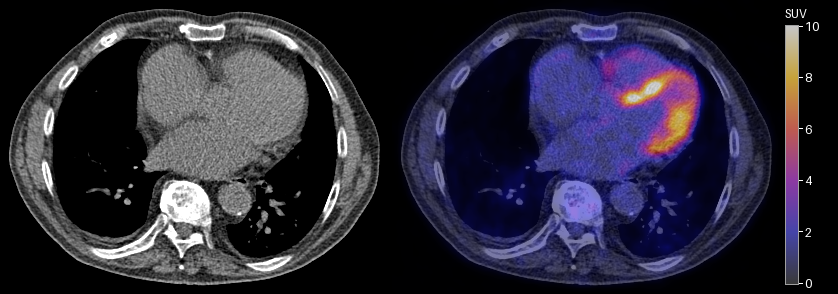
[18F]FDG PET/CT, axial view; left: CT; right: fused PET/CT.
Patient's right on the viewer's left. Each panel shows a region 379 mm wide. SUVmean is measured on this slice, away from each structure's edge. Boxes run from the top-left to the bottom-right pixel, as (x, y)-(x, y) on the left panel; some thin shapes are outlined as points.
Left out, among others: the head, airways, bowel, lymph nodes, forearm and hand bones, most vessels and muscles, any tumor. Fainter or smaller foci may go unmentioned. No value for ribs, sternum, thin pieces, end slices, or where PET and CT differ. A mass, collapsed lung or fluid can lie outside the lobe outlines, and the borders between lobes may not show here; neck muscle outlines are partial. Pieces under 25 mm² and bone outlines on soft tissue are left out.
Thoracic level.
[{"structure": "left lower lobe", "location": "(228, 166)-(333, 258)", "uptake": "SUVmean about 0.9"}, {"structure": "right lower lobe", "location": "(54, 112)-(161, 235)", "uptake": "SUVmean about 0.5"}, {"structure": "right middle lobe", "location": "(59, 40)-(148, 125)", "uptake": "SUVmean about 0.3"}, {"structure": "left upper lobe", "location": "(277, 59)-(336, 170)", "uptake": "SUVmean about 0.5"}, {"structure": "myocardium", "location": "outline (280, 68) (298, 75) (304, 82) (307, 107) (290, 144) (276, 153) (257, 156) (254, 151) (272, 142) (290, 119) (296, 104) (293, 86) (284, 79) (271, 79) (242, 98) (225, 94) (263, 69)", "uptake": "SUVmean about 6.3"}, {"structure": "left atrium", "location": "(159, 120)-(252, 174)", "uptake": "SUVmean about 1.6"}, {"structure": "right atrium", "location": "(139, 48)-(204, 127)", "uptake": "SUVmean about 1.7"}, {"structure": "left ventricle", "location": "(214, 80)-(295, 150)", "uptake": "SUVmean about 3.8"}, {"structure": "right ventricle", "location": "(194, 48)-(281, 90)", "uptake": "SUVmean about 2.8"}, {"structure": "aorta", "location": "(219, 183)-(252, 216)", "uptake": "SUVmean about 1.6"}, {"structure": "left deep back muscles", "location": "(186, 248)-(232, 271)", "uptake": "SUVmean about 0.7"}, {"structure": "right deep back muscles", "location": "(134, 243)-(175, 268)", "uptake": "SUVmean about 0.8"}, {"structure": "sternum", "location": "(186, 24)-(225, 40)"}, {"structure": "vertebrae (parts of two levels)", "location": "(161, 180)-(208, 225) and (166, 195)-(170, 202) and (165, 226)-(176, 235) and (168, 236)-(202, 256)", "uptake": "SUVmean about 2.0"}, {"structure": "right ribs", "location": "(96, 39)-(108, 48) and (59, 66)-(76, 88) and (45, 109)-(53, 134) and (43, 162)-(51, 195) and outline (159, 218) (161, 229) (152, 243) (142, 250) (116, 258) (106, 258) (92, 250) (110, 251) (130, 245) (141, 239)"}, {"structure": "left ribs", "location": "(317, 66)-(336, 101) and (337, 128)-(345, 156) and (322, 183)-(338, 222) and (246, 257)-(290, 270)"}]